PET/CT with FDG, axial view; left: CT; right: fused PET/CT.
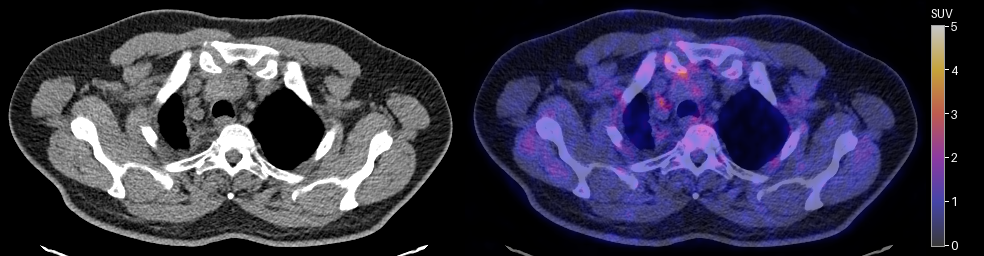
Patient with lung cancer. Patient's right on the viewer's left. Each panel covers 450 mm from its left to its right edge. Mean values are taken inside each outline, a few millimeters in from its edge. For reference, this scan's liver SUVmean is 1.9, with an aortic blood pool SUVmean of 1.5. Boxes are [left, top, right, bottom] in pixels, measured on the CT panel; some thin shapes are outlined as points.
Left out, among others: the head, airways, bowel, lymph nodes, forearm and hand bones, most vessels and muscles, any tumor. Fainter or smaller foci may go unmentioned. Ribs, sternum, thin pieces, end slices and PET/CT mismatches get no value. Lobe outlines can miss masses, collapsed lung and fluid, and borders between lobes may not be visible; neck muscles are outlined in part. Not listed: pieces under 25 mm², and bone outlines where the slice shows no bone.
The slice passes through the thoracic inlet.
Upper lobe of the left lung, [252, 91, 322, 168], mean SUV 0.4, well below the liver. Upper lobe of the right lung: [161, 95, 188, 146]. The left lobe of the thyroid is at [229, 76, 248, 97], mean SUV 1.2, below the liver. The right lobe of the thyroid is at [205, 80, 228, 100], mean SUV 1.1, below the liver. The left paraspinal muscles are at [235, 172, 265, 197], mean SUV 0.7. The right paraspinal muscles are at [192, 169, 226, 197], mean SUV 0.7. The left clavicle is at [257, 59, 278, 78], mean SUV 1.4. Right clavicle [197, 50, 221, 73]: mean SUV 1.8. Left scapula, outline 383,130 392,142 376,156 371,172 357,187 355,206 339,208 346,192 339,184 319,183 307,190 308,185 318,179 343,178 361,166 372,136, mean SUV 0.9. Right scapula outline 80,115 91,118 101,145 118,163 129,161 160,170 170,178 170,185 164,188 149,171 130,166 120,177 124,196 112,195 108,191 113,182 110,172 95,157 92,146 76,137 71,129 72,121: mean SUV 1.0. Sternum at [211, 41, 273, 64]. Vertebrae (parts of two levels) [218, 124, 254, 148] and outline 221,149 226,149 223,157 232,169 244,156 242,152 248,152 252,162 265,172 265,179 243,167 234,173 223,167 207,168 201,173 196,171 202,161 217,157: mean SUV 1.6. Right ribs: outline 186,55 189,65 185,79 165,102 159,102 158,95 164,87 173,82 175,67 and [142, 127, 155, 145] and outline 214,143 215,146 211,153 195,166 183,170 169,170 167,167 176,161 203,153. Left ribs at [286, 63, 311, 105] and [316, 132, 332, 159] and outline 254,148 258,157 281,171 301,177 300,179 292,182 268,174 254,155.